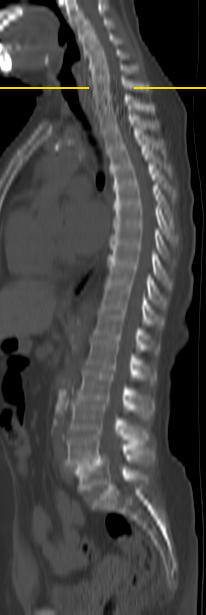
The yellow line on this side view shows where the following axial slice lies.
The line runs through the body of C7.
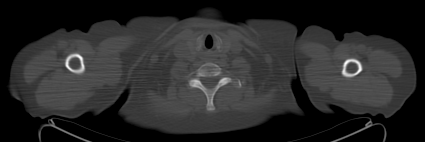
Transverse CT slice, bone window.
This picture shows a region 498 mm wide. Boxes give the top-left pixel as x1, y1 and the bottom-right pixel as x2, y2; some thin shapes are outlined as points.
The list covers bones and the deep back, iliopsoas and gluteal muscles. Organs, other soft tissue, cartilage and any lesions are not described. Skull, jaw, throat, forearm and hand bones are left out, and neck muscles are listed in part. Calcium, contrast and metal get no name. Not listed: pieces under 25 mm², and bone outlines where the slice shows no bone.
C7 at outline 206,63 217,65 221,72 214,76 197,76 194,72 190,77 198,78 207,89 212,89 221,78 229,78 215,91 211,100 214,108 212,110 206,107 205,93 200,88 189,85 186,77. Part of T1 at x1=229 y1=78 x2=240 y2=87. Left humerus at x1=342 y1=58 x2=362 y2=77. Right humerus at x1=65 y1=53 x2=84 y2=74. Left paraspinal muscles (part): x1=216 y1=87 x2=237 y2=108. Right paraspinal muscles (part) at x1=179 y1=89 x2=204 y2=107.